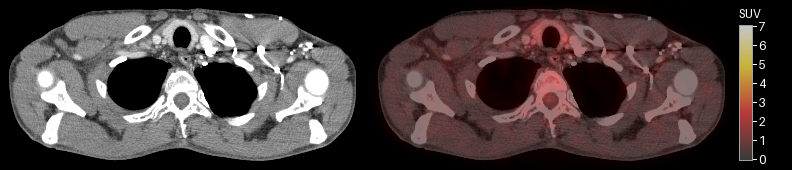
[18F]FDG PET/CT, axial slice; CT on the left, PET fused with CT on the right.
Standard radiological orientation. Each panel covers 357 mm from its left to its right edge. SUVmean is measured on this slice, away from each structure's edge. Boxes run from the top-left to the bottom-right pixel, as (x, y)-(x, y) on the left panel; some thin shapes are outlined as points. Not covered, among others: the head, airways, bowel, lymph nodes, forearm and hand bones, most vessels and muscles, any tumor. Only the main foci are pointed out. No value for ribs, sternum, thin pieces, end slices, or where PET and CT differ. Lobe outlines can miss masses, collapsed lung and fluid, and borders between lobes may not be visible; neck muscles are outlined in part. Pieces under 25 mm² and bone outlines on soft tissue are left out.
Lower neck and top of the chest.
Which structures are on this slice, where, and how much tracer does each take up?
The left upper lobe is at (195, 64)-(256, 115), SUVmean about 0.2. The right upper lobe is at (109, 58)-(168, 107), SUVmean about 0.3. The left thyroid lobe is at (176, 20)-(198, 49). Right thyroid lobe: (161, 20)-(175, 45). Left deep back muscles, (188, 116)-(213, 137), SUVmean about 0.5. Right deep back muscles (151, 115)-(177, 137): SUVmean about 0.6. Left clavicle (206, 26)-(236, 47): SUVmean about 0.7. Right clavicle: (123, 26)-(149, 45). Left humerus (301, 67)-(329, 97): SUVmean about 0.4. Right humerus: (35, 68)-(58, 91). Left scapula, (276, 86)-(322, 120) and (308, 119)-(326, 143), SUVmean about 0.7. The right scapula is at (41, 80)-(84, 143), SUVmean about 0.7. Vertebrae (parts of two levels), (165, 72)-(196, 92) and (154, 93)-(210, 121) and (181, 124)-(185, 137), SUVmean about 1.8. Right ribs: (109, 58)-(125, 66) and (97, 81)-(105, 97) and (125, 94)-(164, 121). Left ribs: (235, 59)-(253, 71) and (258, 84)-(265, 98) and (198, 91)-(209, 107) and (228, 115)-(251, 124).